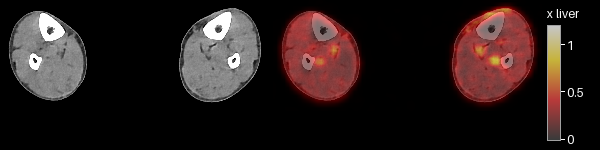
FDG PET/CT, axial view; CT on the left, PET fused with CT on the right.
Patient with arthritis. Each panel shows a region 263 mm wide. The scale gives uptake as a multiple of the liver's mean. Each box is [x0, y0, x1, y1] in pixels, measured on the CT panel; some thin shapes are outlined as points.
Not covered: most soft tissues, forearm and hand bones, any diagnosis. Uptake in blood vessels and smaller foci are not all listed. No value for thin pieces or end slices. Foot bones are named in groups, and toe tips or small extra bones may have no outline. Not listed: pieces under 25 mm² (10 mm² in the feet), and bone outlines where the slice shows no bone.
The slice passes through the lower legs.
[{"structure": "left fibula", "location": "[227, 52, 240, 68]"}, {"structure": "right fibula", "location": "[29, 52, 40, 70]"}, {"structure": "left tibia", "location": "[204, 11, 231, 39]", "uptake": "mean uptake 0.1 times the liver's"}, {"structure": "right tibia", "location": "[38, 13, 63, 41]", "uptake": "mean uptake 0.1 times the liver's"}]